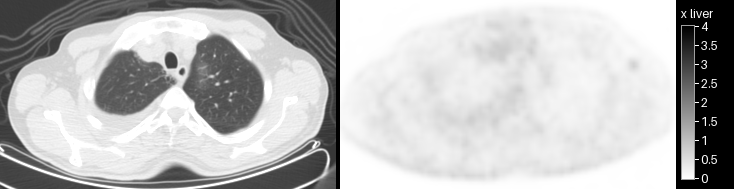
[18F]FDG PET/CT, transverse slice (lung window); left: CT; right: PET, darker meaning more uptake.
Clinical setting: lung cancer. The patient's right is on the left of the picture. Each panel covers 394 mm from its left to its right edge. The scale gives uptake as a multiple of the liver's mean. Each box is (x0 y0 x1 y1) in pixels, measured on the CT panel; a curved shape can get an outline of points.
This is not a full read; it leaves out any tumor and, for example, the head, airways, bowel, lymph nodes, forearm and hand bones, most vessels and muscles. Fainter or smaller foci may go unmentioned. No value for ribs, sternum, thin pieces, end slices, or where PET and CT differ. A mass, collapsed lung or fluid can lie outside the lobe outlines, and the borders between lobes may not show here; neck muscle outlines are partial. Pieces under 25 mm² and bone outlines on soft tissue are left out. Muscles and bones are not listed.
Chest.
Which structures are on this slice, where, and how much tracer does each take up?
[{"structure": "lower lobe of the left lung", "location": "(213 125 239 133)"}, {"structure": "upper lobe of the left lung", "location": "(182 34 263 128)", "uptake": "about 0.2 x liver"}, {"structure": "upper lobe of the right lung", "location": "(95 49 175 119)", "uptake": "about 0.3 x liver"}]